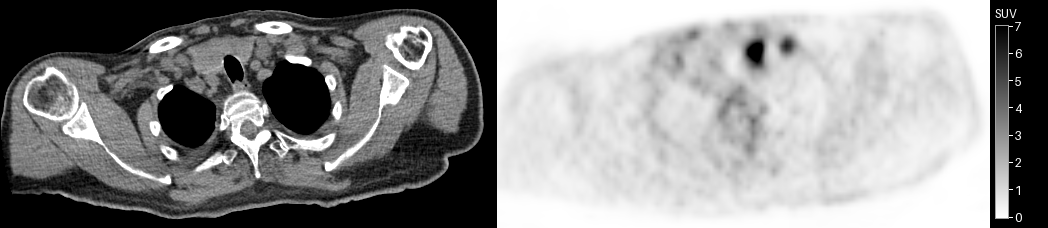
PET/CT with FDG, transverse slice; CT on the left, PET in inverted gray scale on the right.
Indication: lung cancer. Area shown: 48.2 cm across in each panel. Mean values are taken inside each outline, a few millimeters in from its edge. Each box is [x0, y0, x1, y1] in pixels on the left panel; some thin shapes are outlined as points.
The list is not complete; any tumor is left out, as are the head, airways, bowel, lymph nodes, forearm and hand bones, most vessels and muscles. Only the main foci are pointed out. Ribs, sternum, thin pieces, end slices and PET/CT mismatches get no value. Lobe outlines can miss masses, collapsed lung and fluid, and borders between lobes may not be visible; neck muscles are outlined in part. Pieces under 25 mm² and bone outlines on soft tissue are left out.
Level of the thoracic inlet.
Left lower lobe at [314, 117, 325, 125]. The left upper lobe is at [263, 62, 330, 133], SUVmean about 0.8. Right upper lobe, [158, 86, 214, 145], SUVmean about 0.9. Left thyroid lobe, [223, 37, 251, 64], SUVmean about 1.3. Right thyroid lobe, [195, 39, 222, 72], SUVmean about 1.9. The left deep back muscles are at [260, 150, 288, 176], SUVmean about 1.5. The right deep back muscles are at [221, 153, 251, 181], SUVmean about 1.6. Left clavicle: [256, 22, 291, 33]. Right clavicle at [149, 37, 181, 52]. The left humerus is at [386, 25, 431, 70], SUVmean about 0.5. The right humerus is at [23, 68, 79, 122], SUVmean about 0.7. Left scapula outline 385,66 403,73 408,81 406,87 395,104 382,108 370,137 349,157 328,169 325,164 357,144 374,123: SUVmean about 1.0. Right scapula, outline 81,103 85,104 100,139 110,152 130,167 156,178 169,175 169,182 135,174 121,166 98,142 66,133 63,125, SUVmean about 1.1. The vertebrae (parts of three levels) are at [224, 91, 257, 115] and outline 257,105 262,111 262,124 243,119 239,135 248,140 260,133 270,136 257,150 259,176 255,175 254,163 248,153 231,139 231,117 and [271, 140, 287, 156] and [223, 150, 236, 162], SUVmean about 2.7. The right ribs are at [157, 86, 171, 99] and [220, 114, 228, 129] and [151, 122, 159, 135] and [161, 146, 177, 159] and [197, 155, 222, 170]. Left ribs at [288, 57, 310, 65] and [326, 76, 334, 90] and [332, 103, 340, 118] and [263, 105, 267, 114] and [276, 132, 334, 150].
Focal uptake in the lower neck or upper chest, near the midline, next to the left thyroid lobe, at [247, 37, 267, 68]: peak over SUV 7, where the scale ends. Focal uptake in the lower neck or upper chest, left of the midline, at [283, 37, 297, 53]: peak SUV 6.1 in this picture. A focus of increased uptake lies in the lower neck or upper chest, right of the midline, at [193, 32, 199, 37]; peak SUV 3.9 in this picture.